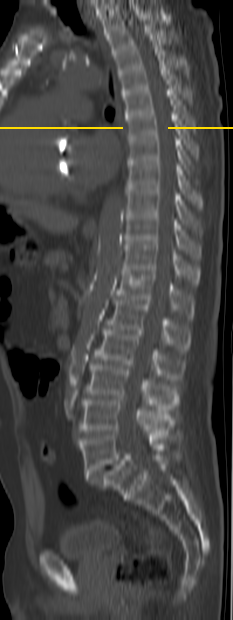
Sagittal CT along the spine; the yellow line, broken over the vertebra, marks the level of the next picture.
The slice is at T6.
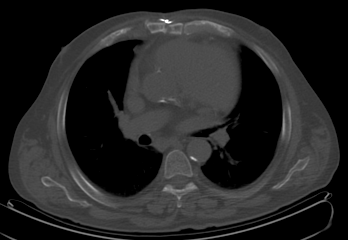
Axial CT, bone window.
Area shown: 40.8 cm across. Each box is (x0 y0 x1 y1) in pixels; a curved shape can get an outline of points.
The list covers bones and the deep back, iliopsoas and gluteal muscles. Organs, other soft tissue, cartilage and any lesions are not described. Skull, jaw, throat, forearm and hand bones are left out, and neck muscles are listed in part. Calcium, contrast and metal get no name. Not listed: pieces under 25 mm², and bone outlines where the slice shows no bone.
Structures:
- Part of T5: (177 201 180 206)
- T6 vertebra: (164 150 192 178) and (163 185 195 198)
- Left 5th rib: (258 48 277 72)
- Left 6th rib: (281 107 291 141)
- Right 5th rib: (57 95 65 134)
- Right 6th rib: outline 72,171 78,173 94,190 102,195 107,203 113,205 106,205 88,195 75,180
- Sternum: (145 20 183 34)
- Left scapula: outline 305,158 308,158 308,162 303,168 294,171 281,186 274,188 274,186 286,178 290,169 300,159
- Right scapula: outline 43,177 49,177 62,185 71,198 86,201 89,204 82,205 76,201 70,200 61,187 57,185 45,185 41,180
- Left deep back muscles: (184 192 214 210)
- Right deep back muscles: (148 195 174 214)